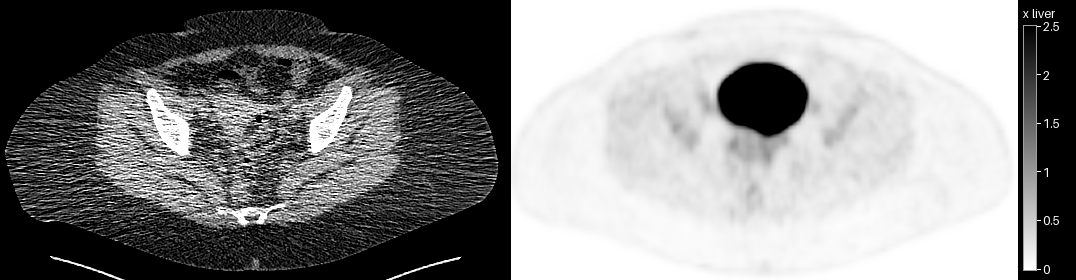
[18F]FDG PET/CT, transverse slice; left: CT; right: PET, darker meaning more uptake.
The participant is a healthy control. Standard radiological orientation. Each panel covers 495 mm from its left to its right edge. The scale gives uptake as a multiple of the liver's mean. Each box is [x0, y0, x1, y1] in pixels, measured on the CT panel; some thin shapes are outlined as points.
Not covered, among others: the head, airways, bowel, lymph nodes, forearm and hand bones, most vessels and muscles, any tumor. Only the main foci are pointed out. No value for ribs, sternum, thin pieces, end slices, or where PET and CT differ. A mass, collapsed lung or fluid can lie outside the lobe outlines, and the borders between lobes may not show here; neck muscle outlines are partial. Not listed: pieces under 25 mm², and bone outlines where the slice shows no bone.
Pelvic level.
Left external iliac artery at [301, 97, 308, 108]. Right external iliac artery: [189, 91, 197, 101]. Left external iliac vein: [289, 103, 302, 119]. Right iliac vein at [195, 97, 210, 118]. Left gluteus maximus, [283, 149, 394, 219], mean uptake 0.2 times the liver's. The right gluteus maximus is at outline 104,154 139,163 161,176 191,186 213,205 220,217 219,222 201,224 129,192 101,167, mean uptake 0.2 times the liver's. Left gluteus medius, [332, 91, 396, 164], mean uptake 0.3 times the liver's. Right gluteus medius, [98, 99, 148, 162], mean uptake 0.3 times the liver's. Left gluteus minimus outline 361,91 374,92 373,101 359,124 344,142 337,145 335,143 351,113 355,96: mean uptake 0.3 times the liver's. Right gluteus minimus [126, 94, 163, 147]: mean uptake 0.3 times the liver's. Left iliopsoas, [308, 71, 360, 116], mean uptake 0.3 times the liver's. Right iliopsoas [138, 77, 191, 118]: mean uptake 0.3 times the liver's. The left ilium is at [309, 86, 351, 153], mean uptake 0.6 times the liver's. The right ilium is at [146, 89, 188, 155], mean uptake 0.6 times the liver's. The sacrum is at outline 278,203 282,203 282,207 269,210 262,222 257,221 257,215 248,215 245,217 247,224 241,224 231,213 218,212 218,208 239,211 243,208 270,208.
Further areas of uptake in the abdomen or pelvis: [207, 63, 296, 136]; peak above 2.5 times the liver's mean, the top of the scale.